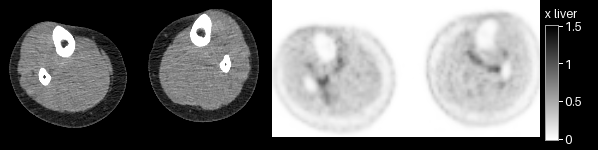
18F-FDG PET/CT, axial slice; left: CT; right: PET, darker meaning more uptake.
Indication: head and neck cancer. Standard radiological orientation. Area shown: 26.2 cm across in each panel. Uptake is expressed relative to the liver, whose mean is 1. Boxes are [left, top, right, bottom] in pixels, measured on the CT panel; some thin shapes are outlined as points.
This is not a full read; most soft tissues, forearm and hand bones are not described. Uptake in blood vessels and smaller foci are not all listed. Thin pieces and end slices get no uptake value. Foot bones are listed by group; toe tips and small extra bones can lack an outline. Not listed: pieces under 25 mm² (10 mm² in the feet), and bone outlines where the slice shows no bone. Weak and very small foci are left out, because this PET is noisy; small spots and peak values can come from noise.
Lower legs.
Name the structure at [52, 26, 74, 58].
Right tibia, mean uptake 0.3 times the liver's.
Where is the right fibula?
At [38, 68, 50, 85].
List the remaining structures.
Left fibula: [220, 55, 230, 72]
Left tibia: [190, 14, 211, 47]; mean uptake 0.3 times the liver's